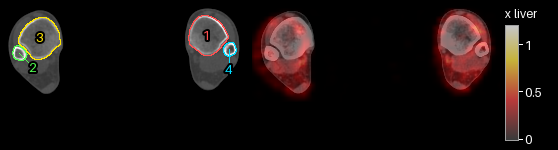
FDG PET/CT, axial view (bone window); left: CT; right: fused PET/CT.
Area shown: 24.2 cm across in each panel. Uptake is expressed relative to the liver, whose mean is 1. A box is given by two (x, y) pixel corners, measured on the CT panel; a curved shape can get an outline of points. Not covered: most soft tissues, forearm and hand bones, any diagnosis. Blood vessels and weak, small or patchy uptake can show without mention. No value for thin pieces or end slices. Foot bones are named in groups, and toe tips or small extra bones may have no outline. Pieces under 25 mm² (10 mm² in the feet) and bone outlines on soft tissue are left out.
Lower legs.
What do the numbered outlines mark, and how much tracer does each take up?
1: left tibia, mean uptake 0.1 times the liver's
2: right fibula
3: right tibia, mean uptake 0.2 times the liver's
4: left fibula